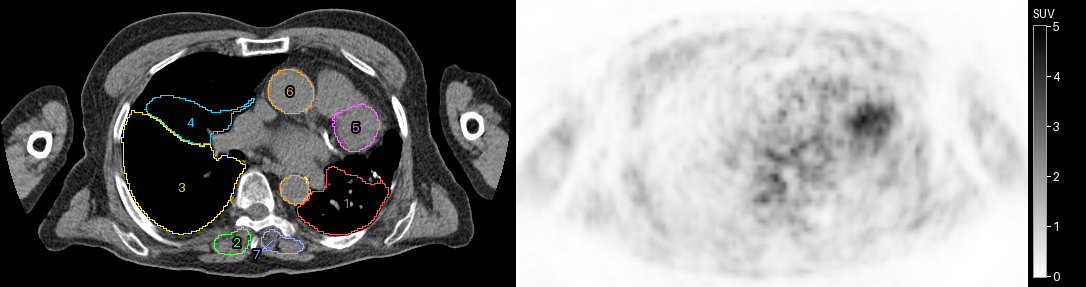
PET/CT with FDG, axial view; CT on the left, PET in inverted gray scale on the right.
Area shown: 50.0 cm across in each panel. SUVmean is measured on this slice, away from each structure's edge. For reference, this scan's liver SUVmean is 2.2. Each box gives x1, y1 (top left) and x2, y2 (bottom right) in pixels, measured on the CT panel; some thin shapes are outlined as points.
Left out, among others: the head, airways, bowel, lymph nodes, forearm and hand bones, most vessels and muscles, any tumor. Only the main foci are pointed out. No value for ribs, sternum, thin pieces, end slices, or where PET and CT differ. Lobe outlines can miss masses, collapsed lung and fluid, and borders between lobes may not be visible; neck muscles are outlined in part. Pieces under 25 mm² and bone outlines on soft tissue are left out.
Thoracic level.
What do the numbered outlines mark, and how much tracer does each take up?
1: lower lobe of the left lung, mean SUV 0.7, well below the liver
2: right paraspinal muscles, mean SUV 0.7
3: lower lobe of the right lung, mean SUV 0.5, well below the liver
4: middle lobe of the right lung, mean SUV 0.4, well below the liver
5: heart muscle, mean SUV 3.2, above the liver
6: aorta, mean SUV 1.3, below the liver
7: left paraspinal muscles, mean SUV 0.7
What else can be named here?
Upper lobe of the left lung: x1=335 y1=130 x2=400 y2=186; mean SUV 1.1, below the liver
Upper lobe of the right lung: x1=132 y1=54 x2=285 y2=113; mean SUV 0.5, well below the liver
Left atrium: x1=271 y1=127 x2=325 y2=163; mean SUV 2.0, similar to the liver
Right ventricle: x1=317 y1=70 x2=362 y2=113; mean SUV 1.4, below the liver
Pulmonary artery: x1=228 y1=132 x2=256 y2=146
Left humerus: x1=460 y1=112 x2=483 y2=139; mean SUV 0.8
Right humerus: x1=27 y1=131 x2=51 y2=157; mean SUV 1.0
Left scapula: outline 412,205 414,205 414,212 408,228 399,238 387,243 386,240 394,231 397,223 408,214; mean SUV 1.1
Right scapula: x1=118 y1=230 x2=147 y2=254; mean SUV 0.7
Sternum: x1=241 y1=38 x2=286 y2=54
Vertebrae (parts of two levels): x1=235 y1=172 x2=294 y2=236 and x1=251 y1=235 x2=257 y2=248; mean SUV 2.3
Right ribs: x1=149 y1=54 x2=179 y2=74 and x1=114 y1=104 x2=128 y2=140 and outline 117,177 126,187 140,213 153,224 156,233 163,240 171,241 176,245 163,242 147,233 132,217 121,199
Left ribs: x1=345 y1=54 x2=374 y2=76 and x1=392 y1=98 x2=407 y2=136 and x1=320 y1=232 x2=362 y2=248